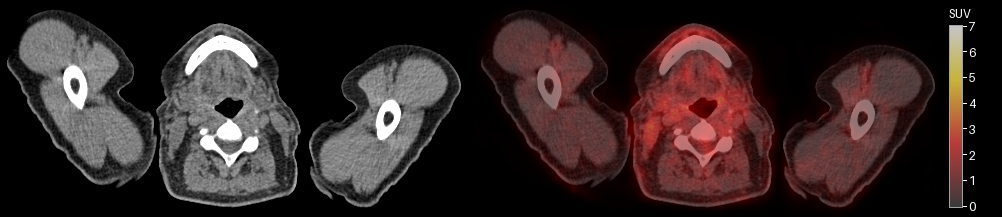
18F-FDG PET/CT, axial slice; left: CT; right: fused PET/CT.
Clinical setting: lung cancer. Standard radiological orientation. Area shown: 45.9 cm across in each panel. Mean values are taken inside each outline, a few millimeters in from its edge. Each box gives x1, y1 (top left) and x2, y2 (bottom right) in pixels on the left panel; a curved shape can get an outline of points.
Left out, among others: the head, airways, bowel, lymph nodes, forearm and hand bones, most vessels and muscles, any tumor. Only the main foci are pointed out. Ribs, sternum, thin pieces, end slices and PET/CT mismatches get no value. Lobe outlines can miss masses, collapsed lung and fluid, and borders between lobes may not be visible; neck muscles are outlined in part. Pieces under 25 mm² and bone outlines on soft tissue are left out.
Level of the middle cervical spine.
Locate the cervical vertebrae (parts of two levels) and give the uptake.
At x1=217 y1=121 x2=240 y2=138 and outline 203,129 206,129 206,134 211,136 214,143 227,155 236,153 247,139 257,142 257,145 251,151 241,151 232,163 227,165 226,159 219,152 201,145 204,135 200,132 and x1=249 y1=138 x2=257 y2=141; SUVmean 1.9.
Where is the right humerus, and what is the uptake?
At x1=63 y1=64 x2=86 y2=109; SUVmean 0.7.
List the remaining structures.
Left humerus: x1=376 y1=99 x2=400 y2=139; SUVmean 0.7